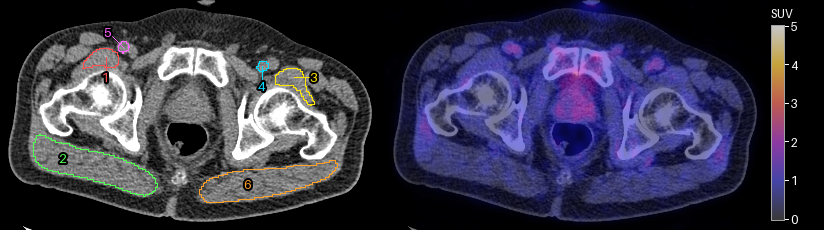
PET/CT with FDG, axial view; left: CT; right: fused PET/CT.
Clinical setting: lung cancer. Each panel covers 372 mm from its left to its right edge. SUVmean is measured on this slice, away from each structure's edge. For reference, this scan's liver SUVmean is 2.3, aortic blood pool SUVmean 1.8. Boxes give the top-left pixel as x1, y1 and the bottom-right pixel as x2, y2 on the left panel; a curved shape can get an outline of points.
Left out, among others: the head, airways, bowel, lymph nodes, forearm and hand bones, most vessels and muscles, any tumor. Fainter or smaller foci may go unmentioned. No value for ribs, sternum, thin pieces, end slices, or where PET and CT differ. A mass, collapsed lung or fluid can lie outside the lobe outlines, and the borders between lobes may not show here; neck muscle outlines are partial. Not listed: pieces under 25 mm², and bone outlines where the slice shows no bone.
The slice passes through the pelvis.
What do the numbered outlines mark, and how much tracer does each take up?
1: right iliopsoas, SUVmean 0.8
2: right gluteus maximus, SUVmean 0.6
3: left iliopsoas, SUVmean 0.9
4: left femoral vein
5: right femoral artery
6: left gluteus maximus, SUVmean 0.7
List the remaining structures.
Left femoral artery: x1=267 y1=58 x2=278 y2=70
Right femoral vein: x1=129 y1=46 x2=137 y2=56
Left acetabulum and ischium: x1=232 y1=95 x2=272 y2=161; SUVmean 0.8
Left pubic bone: x1=195 y1=49 x2=228 y2=87; SUVmean 1.5
Right acetabulum and ischium: x1=101 y1=88 x2=142 y2=151; SUVmean 0.8
Right pubic bone: x1=158 y1=48 x2=192 y2=79; SUVmean 1.4
Coccyx or lowest sacrum: x1=173 y1=171 x2=185 y2=182
Left femur: x1=253 y1=87 x2=336 y2=159; SUVmean 0.5
Right femur: x1=39 y1=70 x2=126 y2=135; SUVmean 0.5